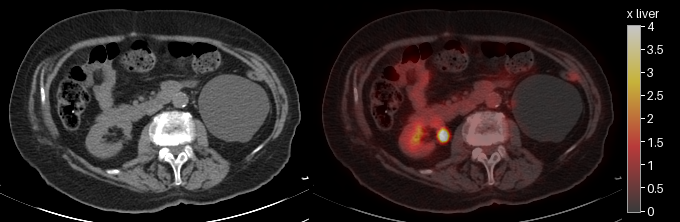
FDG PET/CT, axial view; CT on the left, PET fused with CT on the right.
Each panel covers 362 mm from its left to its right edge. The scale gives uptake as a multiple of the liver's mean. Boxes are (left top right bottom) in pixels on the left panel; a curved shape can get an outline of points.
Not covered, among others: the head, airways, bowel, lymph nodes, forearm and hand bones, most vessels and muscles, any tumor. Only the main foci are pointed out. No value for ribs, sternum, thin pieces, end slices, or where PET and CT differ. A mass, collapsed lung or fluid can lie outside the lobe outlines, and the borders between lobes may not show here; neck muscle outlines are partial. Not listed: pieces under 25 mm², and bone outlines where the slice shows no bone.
The slice passes through the abdomen.
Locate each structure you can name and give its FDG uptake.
[{"structure": "right kidney", "location": "(86 117 131 158)", "uptake": "about 1.2 x liver"}, {"structure": "aorta", "location": "(172 92 187 107)"}, {"structure": "IVC", "location": "(146 105 160 114)"}, {"structure": "left paraspinal muscles", "location": "(182 156 225 188)", "uptake": "about 0.2 x liver"}, {"structure": "right paraspinal muscles", "location": "(124 164 171 190)", "uptake": "about 0.2 x liver"}, {"structure": "left psoas muscle", "location": "(196 122 206 145)"}, {"structure": "right psoas muscle", "location": "(138 128 149 154)"}, {"structure": "vertebrae (parts of two levels)", "location": "(155 112 192 142) and (154 128 176 144) and (185 146 194 159) and (159 148 167 159) and (165 153 186 184)"}, {"structure": "right ribs", "location": "(41 89 44 101) and (107 170 118 173)"}, {"structure": "left rib", "location": "(254 145 262 152)"}]
On PET there is increased uptake at (100 128 108 141) and (124 128 136 142), in or next to the right kidney (brightest of these: peak above the display maximum of 4 x liver).